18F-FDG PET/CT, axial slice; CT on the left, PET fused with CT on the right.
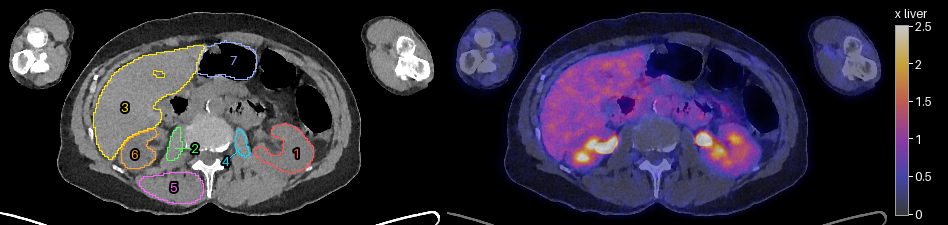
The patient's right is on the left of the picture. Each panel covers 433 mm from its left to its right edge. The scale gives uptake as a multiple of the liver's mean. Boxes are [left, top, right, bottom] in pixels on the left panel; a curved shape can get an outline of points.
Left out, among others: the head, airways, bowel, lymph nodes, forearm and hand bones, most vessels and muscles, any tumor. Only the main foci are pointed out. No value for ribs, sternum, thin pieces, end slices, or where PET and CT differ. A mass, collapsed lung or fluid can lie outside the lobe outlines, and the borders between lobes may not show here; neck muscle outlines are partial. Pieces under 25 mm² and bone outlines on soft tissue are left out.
Abdominal level.
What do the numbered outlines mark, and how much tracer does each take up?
1: left kidney, mean uptake 1.2 times the liver's
2: right psoas, mean uptake 0.2 times the liver's
3: liver, mean uptake on this slice 1.0 times the whole liver's mean
4: left psoas
5: right deep back muscles, mean uptake 0.2 times the liver's
6: right kidney, mean uptake 1.6 times the liver's
7: stomach, mean uptake 0.2 times the liver's
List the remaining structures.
Gallbladder: [156, 102, 164, 108]
Pancreas: [194, 82, 219, 97]
Aorta: [207, 98, 224, 114]; mean uptake 0.8 times the liver's
Inferior vena cava: [188, 106, 201, 114]
Left deep back muscles: [216, 169, 280, 203]; mean uptake 0.2 times the liver's
Right humerus: [30, 57, 47, 73]
Vertebra: outline 217,160 223,164 223,170 213,172 212,191 210,196 207,196 207,178 204,172 193,170 191,166 197,161 201,161 205,166 212,166
Right ribs: [89, 129, 92, 137] and [113, 166, 121, 172]
On PET there is increased uptake at [249, 133, 265, 145] and [269, 145, 276, 153], in or next to the left kidney (highest among them: peak above 2.5 times the liver's mean, the top of the scale). On PET there is increased uptake at [129, 152, 141, 161] and [139, 136, 170, 153], in or next to the right kidney (brightest of these: peak above 2.5 times the liver's mean, the top of the scale).